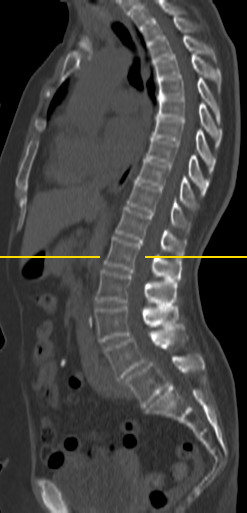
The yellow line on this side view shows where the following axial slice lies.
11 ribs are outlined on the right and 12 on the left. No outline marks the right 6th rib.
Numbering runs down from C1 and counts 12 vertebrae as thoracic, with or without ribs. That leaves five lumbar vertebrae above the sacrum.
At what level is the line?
Level: L1.
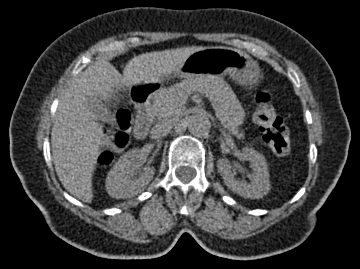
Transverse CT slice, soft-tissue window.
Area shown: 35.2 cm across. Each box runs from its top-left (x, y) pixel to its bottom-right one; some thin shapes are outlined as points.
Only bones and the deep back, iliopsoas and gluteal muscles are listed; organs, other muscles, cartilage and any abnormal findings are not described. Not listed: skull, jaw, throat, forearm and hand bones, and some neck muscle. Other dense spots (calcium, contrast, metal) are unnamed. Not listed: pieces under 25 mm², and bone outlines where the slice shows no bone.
L1 at (157, 135) to (208, 190). Left rib 7 at (288, 69) to (299, 85). The left rib 8 is at (306, 111) to (310, 122). The left rib 9 is at (311, 144) to (316, 160). Left rib 10 at (291, 188) to (304, 202). Left rib 11: (249, 209) to (267, 214). Left rib 12: (223, 197) to (234, 204). Right rib 7 at (75, 57) to (87, 71). Right rib 8: (51, 100) to (57, 111). Right rib 9: (43, 138) to (48, 160). Right rib 10: (65, 192) to (81, 205). The right rib 11 is at (103, 209) to (119, 214). Right rib 12 at (139, 192) to (150, 199). The left paraspinal muscles are at (191, 194) to (251, 236). Right paraspinal muscles at (112, 192) to (179, 237).